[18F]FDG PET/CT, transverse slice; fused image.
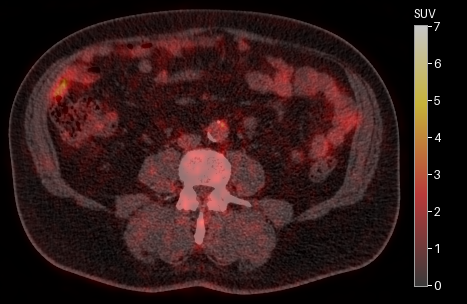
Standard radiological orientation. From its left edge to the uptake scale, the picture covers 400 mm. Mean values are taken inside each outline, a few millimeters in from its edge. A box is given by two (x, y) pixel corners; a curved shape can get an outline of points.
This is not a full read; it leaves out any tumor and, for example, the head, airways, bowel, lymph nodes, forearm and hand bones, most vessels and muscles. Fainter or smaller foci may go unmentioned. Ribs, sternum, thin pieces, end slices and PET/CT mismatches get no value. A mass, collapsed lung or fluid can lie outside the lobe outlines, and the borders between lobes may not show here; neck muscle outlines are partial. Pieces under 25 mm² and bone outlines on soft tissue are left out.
Abdominal level.
The aorta is at (207, 121)-(227, 142), SUVmean about 1.8. The inferior vena cava is at (178, 133)-(200, 148), SUVmean about 1.2. Left deep back muscles, (208, 209)-(272, 265), SUVmean about 0.8. Right deep back muscles (128, 207)-(192, 260): SUVmean about 0.7. The left psoas is at (228, 152)-(263, 194), SUVmean about 0.8. Right psoas (142, 149)-(178, 191): SUVmean about 0.9. Vertebrae (parts of two levels), (176, 150)-(249, 209) and (185, 198)-(197, 209) and (208, 200)-(218, 209) and (194, 215)-(204, 243), SUVmean about 1.5.